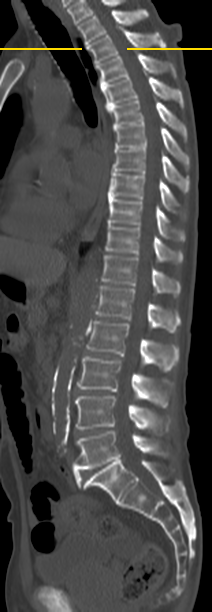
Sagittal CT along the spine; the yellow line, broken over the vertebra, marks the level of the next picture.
The slice is at T3.
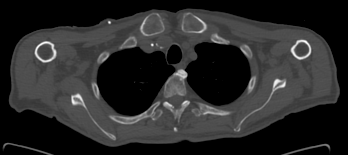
Transverse CT slice, bone window.
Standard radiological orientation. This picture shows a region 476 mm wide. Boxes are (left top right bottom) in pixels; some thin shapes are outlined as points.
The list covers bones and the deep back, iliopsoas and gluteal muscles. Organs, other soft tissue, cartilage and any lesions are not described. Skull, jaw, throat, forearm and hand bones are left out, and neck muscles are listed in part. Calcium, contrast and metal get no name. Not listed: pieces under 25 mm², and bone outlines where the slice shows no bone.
[{"structure": "T3 vertebra", "location": "(164 75 185 97) and (166 101 188 121)"}, {"structure": "part of T4", "location": "(152 110 161 119) and (163 101 173 107) and (192 108 199 116) and (182 100 187 105)"}, {"structure": "left 1st rib", "location": "(211 34 229 43)"}, {"structure": "left 2nd rib", "location": "(240 45 251 58)"}, {"structure": "left 3rd rib", "location": "(248 76 254 92)"}, {"structure": "left 4th rib", "location": "(197 103 229 115)"}, {"structure": "right 1st rib", "location": "(119 36 136 49)"}, {"structure": "right 2nd rib", "location": "(97 52 108 63)"}, {"structure": "right 3rd rib", "location": "(92 83 99 98)"}, {"structure": "right 4th rib", "location": "outline 159,101 150,116 135,122 121,123 109,117 109,115 126,118 135,117"}, {"structure": "left clavicle", "location": "(182 13 208 32)"}, {"structure": "right clavicle", "location": "(138 14 164 36)"}, {"structure": "left humerus", "location": "(290 39 311 59)"}, {"structure": "right humerus", "location": "(34 41 56 62)"}, {"structure": "left scapula", "location": "outline 276,78 285,79 285,85 277,89 260,109 247,116 241,123 238,131 235,130 244,117 265,103"}, {"structure": "right scapula", "location": "outline 77,92 80,94 92,118 102,129 111,133 114,139 110,138 100,129 82,106 72,104 71,95"}, {"structure": "left deep back muscles", "location": "(181 110 201 128)"}, {"structure": "right deep back muscles", "location": "(151 111 173 129)"}]